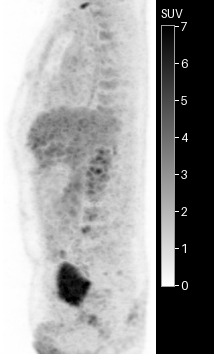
FDG PET maximum intensity projection (MIP), seen from the left side, from the shoulders to the upper thighs; darker means more uptake.
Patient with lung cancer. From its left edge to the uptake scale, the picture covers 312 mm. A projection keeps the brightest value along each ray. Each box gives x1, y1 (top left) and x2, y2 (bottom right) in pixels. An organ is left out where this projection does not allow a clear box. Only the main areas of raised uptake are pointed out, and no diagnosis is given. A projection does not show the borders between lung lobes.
Liver x1=23 y1=105 x2=121 y2=167: projected value about SUV 3.0. Urinary bladder x1=54 y1=262 x2=92 y2=308: peak above SUV 7, the top of the scale. Kidney region, x1=79 y1=142 x2=114 y2=201, peak SUV 6.0 in this picture.
A focus of increased uptake lies at the level of the lower neck, at x1=79 y1=2 x2=88 y2=9; peak SUV 5.9 in this picture.
Further increased uptake at x1=34 y1=137 x2=40 y2=142 (peak SUV 4.4 in this picture) lies outside the named organs, though on this projection it may overlap them.